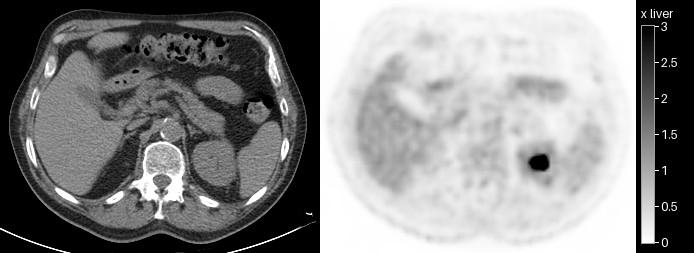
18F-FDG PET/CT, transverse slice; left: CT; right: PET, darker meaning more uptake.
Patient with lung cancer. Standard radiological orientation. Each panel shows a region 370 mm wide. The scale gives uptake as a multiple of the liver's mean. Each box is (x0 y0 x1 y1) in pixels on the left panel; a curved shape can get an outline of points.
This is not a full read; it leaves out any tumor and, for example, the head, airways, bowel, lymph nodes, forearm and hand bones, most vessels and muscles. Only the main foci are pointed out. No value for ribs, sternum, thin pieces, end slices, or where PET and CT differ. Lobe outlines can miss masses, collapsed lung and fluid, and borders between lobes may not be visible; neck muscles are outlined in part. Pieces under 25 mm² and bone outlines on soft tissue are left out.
The slice passes through the abdomen.
Structures:
- Left adrenal gland: (187 125 200 136)
- Right adrenal gland: (119 131 135 146)
- Gallbladder: (77 86 99 105)
- Left kidney: (192 141 235 185); mean uptake 2.4 times the liver's
- Liver: (34 51 126 194) and (87 32 127 50); here 1.0 times the whole liver's mean
- Pancreas: outline 151,78 159,81 170,78 180,83 208,109 222,115 225,119 222,135 204,130 192,121 187,115 189,108 186,101 175,90 164,90 161,94 150,96 144,101 144,105 132,104 130,101 136,88; mean uptake 0.5 times the liver's
- Spleen: (237 122 281 196); mean uptake 0.8 times the liver's
- Stomach: (109 64 153 87); mean uptake 0.7 times the liver's
- Aorta: (160 119 181 140); mean uptake 0.8 times the liver's
- Inferior vena cava: (127 119 144 130)
- Portal and splenic vein: (118 104 136 115) and (176 96 188 114)
- Left deep back muscles: (167 198 231 229); mean uptake 0.4 times the liver's
- Right deep back muscles: (91 196 151 226); mean uptake 0.3 times the liver's
- Vertebrae (parts of two levels): (130 142 183 201) and (148 191 157 199) and (165 191 174 200) and (155 211 161 218); mean uptake 0.8 times the liver's
- Right ribs: (45 66 53 74) and (31 89 38 107) and (26 139 35 164) and (55 188 76 202) and (106 192 124 203)
- Left ribs: (280 98 287 113) and (282 138 288 157) and (246 187 266 204) and (199 196 218 206)
Increased uptake in or close to the left kidney lies at (208 154 228 170); peak above 3 times the liver's mean, the top of the scale.